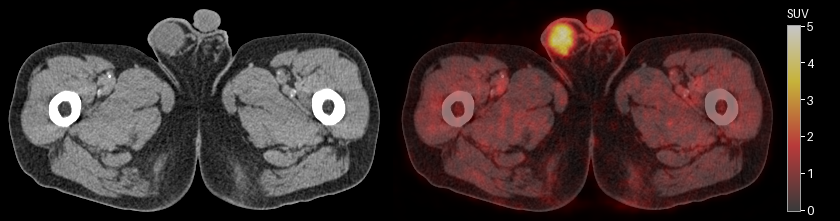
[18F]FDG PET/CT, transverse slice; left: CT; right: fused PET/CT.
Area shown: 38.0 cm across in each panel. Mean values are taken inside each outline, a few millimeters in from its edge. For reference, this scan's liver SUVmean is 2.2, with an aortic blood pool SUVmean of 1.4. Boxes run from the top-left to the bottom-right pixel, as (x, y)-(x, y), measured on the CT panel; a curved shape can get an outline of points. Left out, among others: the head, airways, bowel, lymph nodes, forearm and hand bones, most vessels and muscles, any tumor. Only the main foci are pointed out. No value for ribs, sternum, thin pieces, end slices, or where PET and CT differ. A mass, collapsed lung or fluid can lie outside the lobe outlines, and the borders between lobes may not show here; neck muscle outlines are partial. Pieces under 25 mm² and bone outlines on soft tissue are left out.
Upper thighs.
On this slice:
Left gluteus maximus: (266, 147)-(342, 189); SUVmean 0.6
Right gluteus maximus: (54, 146)-(142, 192); SUVmean 0.6
Left femur: (312, 88)-(344, 125); SUVmean 0.7
Right femur: (49, 90)-(80, 126); SUVmean 0.8
Focal uptake in the region below the hip bones, right of the midline, at (160, 27)-(176, 43): peak SUV 4.6 in this picture.